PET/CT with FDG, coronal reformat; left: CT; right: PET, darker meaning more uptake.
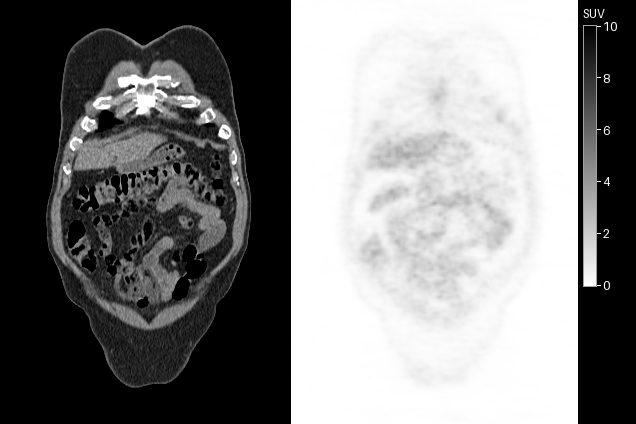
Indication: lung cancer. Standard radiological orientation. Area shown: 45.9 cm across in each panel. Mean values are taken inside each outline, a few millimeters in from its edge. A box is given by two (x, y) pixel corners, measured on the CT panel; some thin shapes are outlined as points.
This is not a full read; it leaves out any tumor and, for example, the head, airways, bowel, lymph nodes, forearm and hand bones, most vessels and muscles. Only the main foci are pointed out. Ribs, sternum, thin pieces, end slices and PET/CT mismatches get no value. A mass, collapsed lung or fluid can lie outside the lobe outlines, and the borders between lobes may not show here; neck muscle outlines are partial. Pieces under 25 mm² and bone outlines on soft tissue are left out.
The plane lies in the front part of the trunk.
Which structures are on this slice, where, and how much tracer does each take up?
The liver is at (74, 133)-(165, 170), SUVmean 2.3. Right middle lobe: (99, 113)-(116, 128). Stomach, (116, 144)-(184, 173), SUVmean 1.3. The sternum is at (135, 75)-(154, 113). Right ribs at (93, 98)-(100, 108) and (81, 116)-(93, 130) and (70, 139)-(78, 149). The left ribs are at (187, 96)-(198, 108) and (200, 109)-(213, 123) and (219, 126)-(229, 138) and (232, 150)-(235, 162).